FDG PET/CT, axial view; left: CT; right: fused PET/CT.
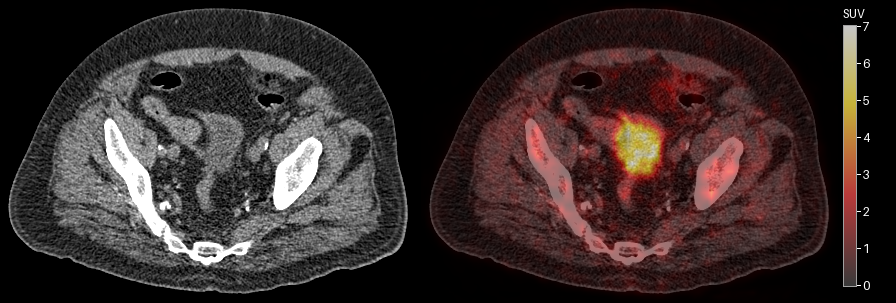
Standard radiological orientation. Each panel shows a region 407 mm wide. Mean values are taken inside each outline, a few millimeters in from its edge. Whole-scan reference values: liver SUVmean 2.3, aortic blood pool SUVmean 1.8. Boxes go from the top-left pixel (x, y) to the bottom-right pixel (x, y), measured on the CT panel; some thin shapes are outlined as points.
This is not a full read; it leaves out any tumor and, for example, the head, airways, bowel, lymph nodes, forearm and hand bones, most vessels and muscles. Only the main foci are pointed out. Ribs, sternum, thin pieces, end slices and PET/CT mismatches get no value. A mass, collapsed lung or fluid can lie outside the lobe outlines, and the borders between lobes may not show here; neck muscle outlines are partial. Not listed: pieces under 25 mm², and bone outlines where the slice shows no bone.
The slice passes through the pelvis.
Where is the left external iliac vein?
At (249, 142) to (262, 161).
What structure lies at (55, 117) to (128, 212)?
Right gluteus medius, SUVmean 0.8.
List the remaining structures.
Left external iliac artery: (259, 134) to (267, 149)
Left ilium: (274, 137) to (321, 209); SUVmean 1.8
Left gluteus minimus: outline (328, 136) (335, 136) (338, 140) (341, 167) (322, 192) (303, 201) (306, 191) (322, 170); SUVmean 1.0
Right external iliac artery: (159, 145) to (165, 155)
Left iliopsoas: (269, 111) to (324, 159); SUVmean 0.8
Right iliopsoas: (111, 103) to (156, 164); SUVmean 0.7
Left gluteus medius: (292, 162) to (370, 223); SUVmean 0.7
Right iliac vein: (166, 143) to (179, 158)
Left gluteus maximus: (248, 224) to (367, 267); SUVmean 0.5
Right ilium: outline (108, 119) (113, 120) (128, 150) (147, 171) (151, 204) (164, 222) (159, 235) (146, 223) (125, 179) (108, 158) (105, 138); SUVmean 1.5
Urinary bladder: (211, 118) to (241, 150); peak SUV 6.7 in this picture
Right gluteus maximus: (57, 207) to (165, 263); SUVmean 0.6
Sacrum: outline (166, 228) (188, 250) (196, 242) (211, 242) (225, 250) (242, 242) (248, 242) (248, 247) (239, 255) (231, 252) (218, 261) (205, 264) (191, 258) (187, 252) (169, 249) (163, 238); SUVmean 1.1
Right gluteus minimus: outline (91, 113) (98, 113) (101, 119) (102, 146) (111, 166) (121, 176) (124, 189) (114, 186) (92, 158) (88, 142); SUVmean 0.8
On PET there is increased uptake at (195, 122) to (238, 172), in or next to the urinary bladder (peak above SUV 7, the top of the scale).